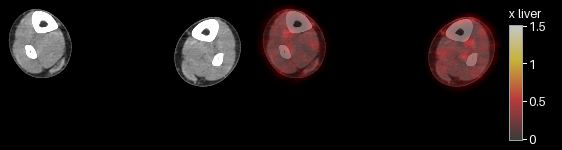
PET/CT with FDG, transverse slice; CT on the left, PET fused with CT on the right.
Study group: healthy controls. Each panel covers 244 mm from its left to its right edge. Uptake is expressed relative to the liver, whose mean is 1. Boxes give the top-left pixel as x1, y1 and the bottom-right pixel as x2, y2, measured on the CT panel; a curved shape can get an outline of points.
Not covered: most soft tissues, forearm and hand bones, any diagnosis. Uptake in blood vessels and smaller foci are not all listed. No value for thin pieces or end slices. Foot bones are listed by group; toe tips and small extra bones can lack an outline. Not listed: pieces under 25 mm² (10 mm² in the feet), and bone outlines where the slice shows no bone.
The slice passes through the lower legs.
| Structure | Location | Uptake |
|---|---|---|
| left fibula | x1=212 y1=53 x2=223 y2=65 | - |
| right fibula | x1=25 y1=45 x2=36 y2=58 | - |
| left tibia | x1=192 y1=19 x2=218 y2=41 | about 0.1 x liver |
| right tibia | x1=31 y1=11 x2=57 y2=33 | about 0.1 x liver |